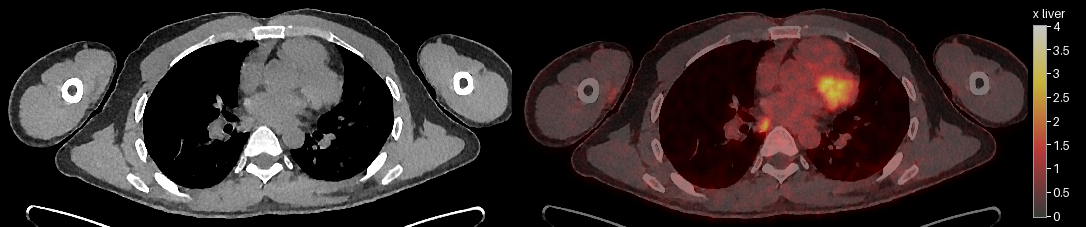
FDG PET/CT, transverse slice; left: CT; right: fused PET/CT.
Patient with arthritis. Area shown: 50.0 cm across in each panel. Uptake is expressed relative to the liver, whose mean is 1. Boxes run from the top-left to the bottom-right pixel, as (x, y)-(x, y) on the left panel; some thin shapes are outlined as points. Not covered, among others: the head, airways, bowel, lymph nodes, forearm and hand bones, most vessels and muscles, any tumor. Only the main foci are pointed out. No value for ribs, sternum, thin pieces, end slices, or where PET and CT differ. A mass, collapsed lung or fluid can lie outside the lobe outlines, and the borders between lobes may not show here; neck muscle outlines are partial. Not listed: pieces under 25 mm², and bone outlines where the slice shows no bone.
Chest.
Left lower lobe (290, 137)-(380, 182): mean uptake 0.4 times the liver's. Right lower lobe (143, 114)-(248, 189): mean uptake 0.3 times the liver's. Right middle lobe (144, 54)-(240, 122): mean uptake 0.2 times the liver's. Left upper lobe, (318, 46)-(393, 148), mean uptake 0.3 times the liver's. Right upper lobe at (190, 40)-(255, 62). The myocardium is at (300, 65)-(344, 106), mean uptake 1.7 times the liver's. Left atrium, (248, 93)-(305, 121), mean uptake 0.8 times the liver's. Right atrium (241, 58)-(259, 86): mean uptake 0.8 times the liver's. Right ventricle (280, 39)-(328, 71): mean uptake 0.7 times the liver's. Aorta (264, 64)-(294, 91) and (282, 127)-(304, 148): mean uptake 0.8 times the liver's. Left deep back muscles (269, 173)-(310, 200): mean uptake 0.3 times the liver's. Right deep back muscles (224, 176)-(260, 201): mean uptake 0.4 times the liver's. Left humerus (454, 71)-(473, 94): mean uptake 0.1 times the liver's. Right humerus, (61, 77)-(82, 103), mean uptake 0.2 times the liver's. The left scapula is at (384, 166)-(401, 182). The right scapula is at (129, 175)-(146, 189). The sternum is at (252, 26)-(285, 38). The vertebrae (parts of two levels) are at (244, 127)-(281, 156) and (249, 164)-(255, 168) and (247, 166)-(281, 183), mean uptake 0.8 times the liver's. Right ribs at (171, 36)-(213, 66) and (135, 95)-(146, 121) and (135, 139)-(146, 161) and (236, 156)-(245, 171) and (155, 173)-(187, 195). The left ribs are at (329, 33)-(362, 57) and (386, 78)-(399, 100) and (392, 118)-(400, 140) and (360, 153)-(385, 180) and (285, 158)-(292, 167).
A focus of increased uptake lies in the chest, right of the midline, next to the right lower lobe and the spine, at (243, 126)-(251, 133); peak uptake 2.2 times the liver's mean.